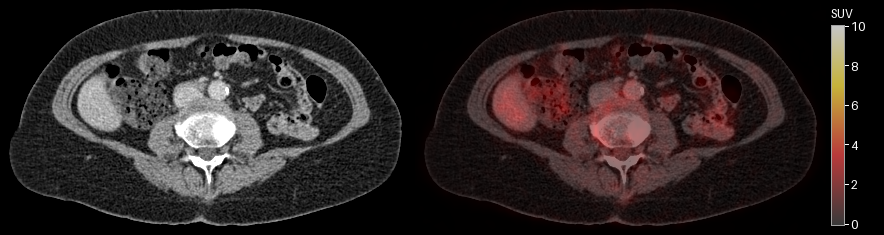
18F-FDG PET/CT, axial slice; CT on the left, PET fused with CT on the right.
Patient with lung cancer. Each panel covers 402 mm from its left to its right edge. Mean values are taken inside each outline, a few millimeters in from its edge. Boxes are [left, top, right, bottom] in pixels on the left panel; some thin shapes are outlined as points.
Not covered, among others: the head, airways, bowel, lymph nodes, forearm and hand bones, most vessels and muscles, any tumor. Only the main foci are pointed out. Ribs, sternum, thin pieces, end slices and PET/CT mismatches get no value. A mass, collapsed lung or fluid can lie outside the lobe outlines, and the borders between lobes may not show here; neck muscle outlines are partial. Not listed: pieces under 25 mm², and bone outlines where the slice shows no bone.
The slice passes through the abdomen.
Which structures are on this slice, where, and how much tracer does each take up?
Liver [77, 76, 120, 130]: SUVmean 2.1. Aorta, [208, 81, 228, 100], SUVmean 1.6. Inferior vena cava [174, 85, 199, 106]: SUVmean 1.0. The left deep back muscles are at [215, 161, 274, 194], SUVmean 0.8. The right deep back muscles are at [146, 167, 205, 195], SUVmean 0.8. The left psoas is at [237, 113, 261, 152], SUVmean 0.8. Right psoas, [149, 118, 173, 153], SUVmean 1.1. Vertebra, [180, 116, 231, 147] and outline 223,154 228,154 230,157 223,158 221,163 211,168 210,181 208,181 206,171 201,166 194,164 190,158 185,160 188,156 194,156 208,162 215,156 222,156, SUVmean 1.6.